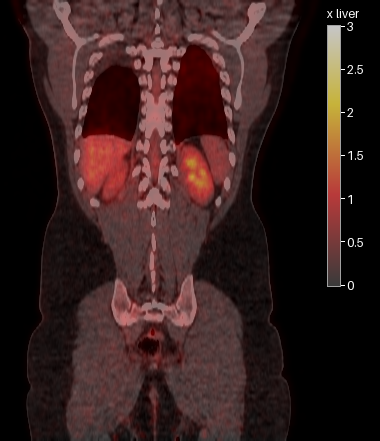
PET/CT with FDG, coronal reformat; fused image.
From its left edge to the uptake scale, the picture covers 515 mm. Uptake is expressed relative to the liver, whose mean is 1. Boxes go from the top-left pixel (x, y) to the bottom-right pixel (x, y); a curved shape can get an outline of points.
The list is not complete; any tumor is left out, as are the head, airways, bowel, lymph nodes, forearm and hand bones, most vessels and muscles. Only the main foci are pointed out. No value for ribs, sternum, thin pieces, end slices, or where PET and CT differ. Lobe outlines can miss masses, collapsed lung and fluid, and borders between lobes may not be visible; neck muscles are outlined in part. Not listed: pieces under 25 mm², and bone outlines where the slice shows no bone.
The plane lies in the back part of the trunk.
[{"structure": "left kidney", "location": "(179, 147) to (213, 202)", "uptake": "mean uptake 1.3 times the liver's"}, {"structure": "right kidney", "location": "(103, 160) to (127, 199)"}, {"structure": "liver", "location": "(80, 134) to (129, 193)", "uptake": "mean uptake on this slice 1.1 times the whole liver's mean"}, {"structure": "left lower lobe", "location": "(173, 47) to (227, 143)", "uptake": "mean uptake 0.4 times the liver's"}, {"structure": "right lower lobe", "location": "(82, 56) to (139, 140)", "uptake": "mean uptake 0.3 times the liver's"}, {"structure": "spleen", "location": "(201, 138) to (227, 184)", "uptake": "mean uptake 0.7 times the liver's"}, {"structure": "left deep back muscles", "location": "(157, 191) to (200, 302) and (161, 0) to (181, 46)", "uptake": "mean uptake 0.2 times the liver's"}, {"structure": "right deep back muscles", "location": "(101, 194) to (150, 302) and (133, 6) to (153, 46)", "uptake": "mean uptake 0.2 times the liver's"}, {"structure": "left gluteus maximus", "location": "(168, 285) to (243, 440)", "uptake": "mean uptake 0.2 times the liver's"}, {"structure": "right gluteus maximus", "location": "(68, 285) to (141, 440)", "uptake": "mean uptake 0.2 times the liver's"}, {"structure": "left ilium", "location": "(176, 275) to (196, 324)", "uptake": "mean uptake 0.4 times the liver's"}, {"structure": "right ilium", "location": "(111, 278) to (129, 321)", "uptake": "mean uptake 0.5 times the liver's"}, {"structure": "sacrum", "location": "(126, 300) to (183, 324)", "uptake": "mean uptake 0.5 times the liver's"}, {"structure": "left scapula", "location": "outline (253, 3) (264, 3) (265, 8) (264, 9) (264, 12) (263, 13) (263, 15) (261, 16) (261, 18) (259, 19) (259, 21) (257, 22) (257, 24) (255, 24) (254, 25) (253, 30) (252, 30) (251, 31) (251, 33) (249, 34) (249, 37) (247, 37) (246, 38) (246, 40) (244, 41) (244, 43) (241, 43) (240, 44) (240, 52) (241, 53) (242, 58) (243, 59) (243, 71) (242, 72) (242, 77) (240, 81) (240, 105) (238, 106) (238, 108) (236, 108) (236, 106) (234, 105) (234, 100) (236, 99) (236, 94) (237, 93) (238, 88) (239, 87) (239, 81) (241, 80) (241, 59) (240, 58) (239, 53) (237, 52) (236, 47) (235, 46) (233, 46) (233, 44) (232, 43) (222, 43) (222, 41) (221, 40) (219, 40) (219, 38) (218, 37) (215, 37) (215, 34) (214, 33) (212, 33) (212, 31) (221, 31) (221, 37) (222, 38) (224, 38) (224, 40) (225, 41) (232, 41) (233, 40) (233, 38) (238, 38) (239, 37) (239, 34) (241, 34) (242, 33) (242, 31) (244, 30) (244, 28) (246, 28) (247, 27) (247, 25) (249, 24) (249, 16) (248, 15) (248, 9) (250, 8) (250, 6) (252, 6) (253, 5)", "uptake": "mean uptake 0.3 times the liver's"}, {"structure": "right scapula", "location": "outline (56, 0) (59, 3) (67, 3) (69, 6) (67, 18) (79, 38) (93, 38) (97, 31) (102, 31) (99, 37) (96, 37) (95, 40) (89, 40) (88, 43) (83, 43) (77, 50) (74, 63) (76, 97) (74, 108) (72, 105) (72, 66) (76, 44) (65, 30) (59, 16) (56, 15) (53, 5)", "uptake": "mean uptake 0.3 times the liver's"}, {"structure": "vertebrae (parts of 17 levels)", "location": "(157, 0) to (161, 5) and (155, 9) to (159, 18) and (155, 25) to (159, 33) and (151, 38) to (163, 46) and (137, 44) to (175, 62) and (143, 59) to (151, 71) and (161, 59) to (170, 71) and (148, 75) to (150, 90) and (161, 75) to (164, 90) and (146, 94) to (165, 108) and (145, 109) to (164, 124) and (145, 125) to (163, 137) and (144, 141) to (148, 152) and (160, 141) to (166, 152) and (159, 156) to (168, 174) and (142, 160) to (149, 174) and (138, 178) to (146, 190) and (162, 178) to (170, 193) and (145, 188) to (161, 205) and (138, 200) to (142, 209) and (163, 200) to (169, 209) and (151, 210) to (155, 224) and (151, 235) to (155, 249) and (150, 253) to (153, 268) and (151, 272) to (154, 280)"}, {"structure": "right ribs", "location": "(99, 34) to (122, 46) and (127, 47) to (136, 55) and (89, 53) to (100, 65) and (135, 59) to (140, 68) and (84, 72) to (92, 80) and (139, 75) to (145, 83) and (83, 88) to (90, 99) and (141, 91) to (145, 102) and (79, 106) to (86, 118) and (142, 106) to (145, 112) and (140, 119) to (144, 130) and (75, 125) to (80, 137) and (137, 141) to (142, 149) and (75, 150) to (79, 162) and (132, 166) to (140, 177) and (78, 178) to (82, 190) and (90, 197) to (97, 205)"}, {"structure": "left ribs", "location": "(188, 34) to (217, 49) and (176, 47) to (184, 55) and (214, 53) to (224, 68) and (171, 63) to (178, 71) and (220, 72) to (228, 83) and (168, 75) to (175, 87) and (221, 88) to (230, 102) and (166, 88) to (172, 102) and (225, 106) to (231, 118) and (166, 106) to (170, 115) and (165, 122) to (170, 130) and (228, 128) to (234, 143) and (168, 141) to (174, 149) and (230, 153) to (234, 165) and (171, 166) to (177, 174) and (225, 178) to (230, 190) and (216, 197) to (220, 205)"}]